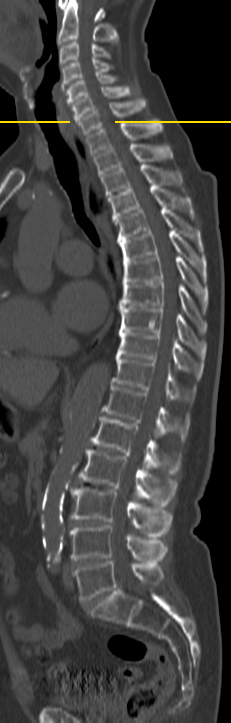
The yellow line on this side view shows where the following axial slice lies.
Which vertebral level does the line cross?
The line runs through the body of C7.
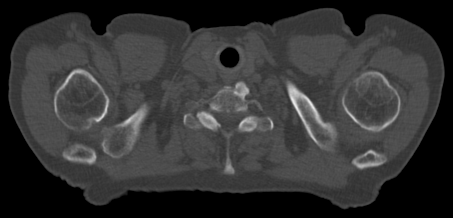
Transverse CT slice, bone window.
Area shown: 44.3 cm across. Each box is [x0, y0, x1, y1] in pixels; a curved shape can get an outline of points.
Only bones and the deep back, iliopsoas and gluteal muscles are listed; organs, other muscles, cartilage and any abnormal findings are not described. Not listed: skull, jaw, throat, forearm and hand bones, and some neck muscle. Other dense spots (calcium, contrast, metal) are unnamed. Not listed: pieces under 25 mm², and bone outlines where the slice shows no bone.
C7 vertebra at [186, 86, 262, 111] and [197, 112, 216, 131] and [239, 123, 253, 131]. Part of T1 at [242, 117, 273, 131] and [183, 114, 204, 128] and [225, 155, 233, 173] and [205, 114, 219, 126]. Left clavicle: outline 288,83 306,96 325,120 335,123 340,129 332,150 321,148 310,136 291,100. Right clavicle at [101, 106, 146, 157]. Left humerus: [342, 71, 400, 132]. The right humerus is at [54, 68, 109, 130]. Left scapula: [353, 149, 385, 168]. Right scapula at [63, 143, 96, 163]. Left deep back muscles (part): [235, 134, 265, 165]. The right deep back muscles (part) are at [185, 130, 216, 162].